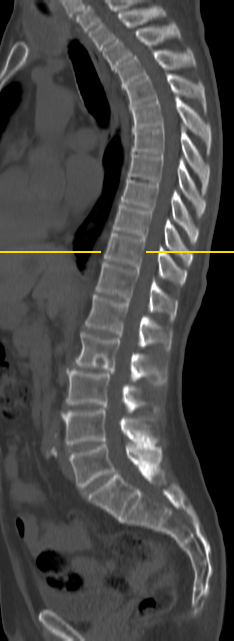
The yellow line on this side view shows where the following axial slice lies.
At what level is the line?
The line crosses the T11 vertebral body.
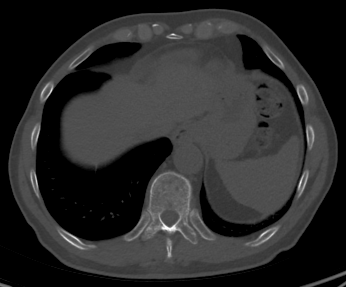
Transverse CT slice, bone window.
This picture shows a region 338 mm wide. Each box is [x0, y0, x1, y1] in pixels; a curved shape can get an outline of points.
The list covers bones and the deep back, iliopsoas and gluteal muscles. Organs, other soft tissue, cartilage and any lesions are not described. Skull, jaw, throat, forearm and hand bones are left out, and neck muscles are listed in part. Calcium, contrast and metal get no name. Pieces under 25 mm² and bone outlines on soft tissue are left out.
The part of T10 is at [166, 238, 171, 257]. T11: [142, 172, 197, 243]. Left rib 6: [265, 48, 284, 69]. Left rib 7 at [297, 86, 308, 105]. The left rib 8 is at [306, 126, 313, 149]. Left rib 9 at [297, 171, 307, 197]. Left rib 10: [245, 227, 277, 246]. The left rib 11 is at [190, 210, 215, 239]. Right rib 6: [68, 49, 89, 69]. Right rib 7: [40, 83, 52, 103]. Right rib 8 at [31, 125, 39, 150]. Right rib 9 at [30, 171, 38, 197]. Right rib 10: [59, 229, 95, 249]. Right rib 11: [124, 213, 149, 240]. Sternum: [168, 34, 177, 37]. The left paraspinal muscles are at [174, 239, 234, 262]. Right paraspinal muscles at [106, 237, 164, 262].